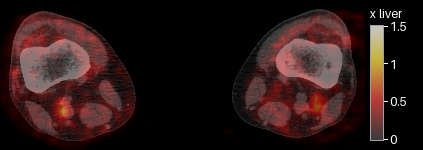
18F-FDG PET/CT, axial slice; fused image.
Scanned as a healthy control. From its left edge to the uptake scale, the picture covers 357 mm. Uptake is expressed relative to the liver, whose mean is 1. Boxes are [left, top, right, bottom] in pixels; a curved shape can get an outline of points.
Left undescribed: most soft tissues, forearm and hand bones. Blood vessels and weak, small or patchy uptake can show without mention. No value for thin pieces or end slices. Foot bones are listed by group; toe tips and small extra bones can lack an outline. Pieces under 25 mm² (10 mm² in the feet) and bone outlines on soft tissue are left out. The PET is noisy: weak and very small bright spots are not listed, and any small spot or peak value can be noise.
Knee region.
Outlined structures:
Left femur: [275, 38, 342, 88]; about 0.1 x liver
Right femur: [20, 39, 90, 92]; about 0.1 x liver